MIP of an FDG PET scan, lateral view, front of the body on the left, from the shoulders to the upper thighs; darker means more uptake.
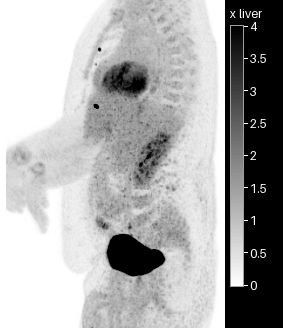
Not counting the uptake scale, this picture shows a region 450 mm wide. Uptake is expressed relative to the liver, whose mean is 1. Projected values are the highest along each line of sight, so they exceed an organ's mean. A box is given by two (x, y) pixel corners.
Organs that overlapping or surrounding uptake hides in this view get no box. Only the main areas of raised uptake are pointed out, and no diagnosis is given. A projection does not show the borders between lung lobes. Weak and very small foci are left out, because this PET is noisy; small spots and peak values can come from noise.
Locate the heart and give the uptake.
At (89, 58)-(160, 104); peak above the display maximum of 4 x liver.
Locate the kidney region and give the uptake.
At (128, 129)-(176, 187); peak above the display maximum of 4 x liver.
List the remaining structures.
Bladder: (105, 239)-(166, 276); peak above the display maximum of 4 x liver
Further areas of uptake project over the abdomen or pelvis at (107, 233)-(136, 249) and (101, 222)-(109, 230); brightest of these: peak above the display maximum of 4 x liver.